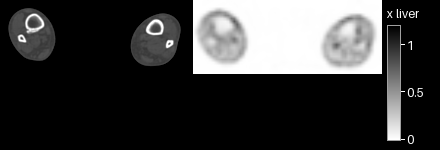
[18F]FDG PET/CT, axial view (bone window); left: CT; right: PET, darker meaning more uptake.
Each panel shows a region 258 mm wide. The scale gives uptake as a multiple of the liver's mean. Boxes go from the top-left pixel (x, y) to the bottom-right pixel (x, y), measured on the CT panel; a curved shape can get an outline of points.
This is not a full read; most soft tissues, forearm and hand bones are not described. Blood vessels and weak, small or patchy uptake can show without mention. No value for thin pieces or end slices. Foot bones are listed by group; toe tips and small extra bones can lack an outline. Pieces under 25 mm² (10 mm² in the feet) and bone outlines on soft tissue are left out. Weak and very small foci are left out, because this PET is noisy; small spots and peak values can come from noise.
The slice passes through the lower legs.
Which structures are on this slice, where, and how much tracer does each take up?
On this slice:
Left fibula: (165, 39) to (173, 47)
Right fibula: (18, 34) to (25, 42)
Left tibia: (145, 19) to (164, 35); mean uptake 0.1 times the liver's
Right tibia: (25, 13) to (44, 33); mean uptake 0.2 times the liver's